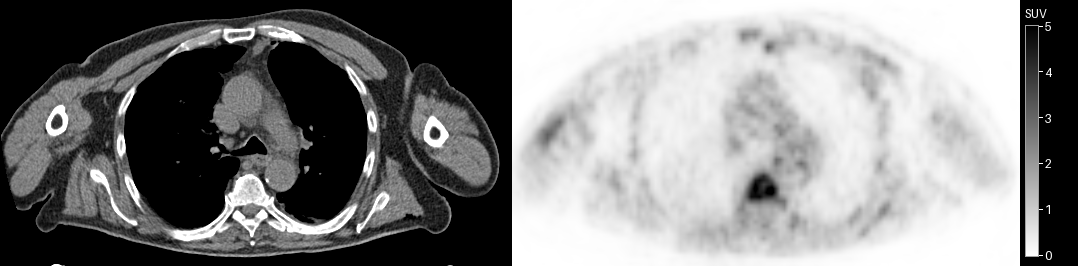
PET/CT with FDG, axial view; CT on the left, PET in inverted gray scale on the right.
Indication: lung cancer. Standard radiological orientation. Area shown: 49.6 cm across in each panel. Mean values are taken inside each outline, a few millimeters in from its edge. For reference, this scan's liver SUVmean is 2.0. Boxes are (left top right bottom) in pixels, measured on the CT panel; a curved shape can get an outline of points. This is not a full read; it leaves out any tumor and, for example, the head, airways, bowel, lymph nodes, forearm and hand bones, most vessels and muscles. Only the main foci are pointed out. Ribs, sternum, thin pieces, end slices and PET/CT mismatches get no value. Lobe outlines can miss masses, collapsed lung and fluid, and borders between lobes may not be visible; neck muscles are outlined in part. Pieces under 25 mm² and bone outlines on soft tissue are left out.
Chest.
Structures:
- Lower lobe of the left lung: (295 215 307 219)
- Lower lobe of the right lung: (146 169 236 228); mean SUV 0.7, well below the liver
- Upper lobe of the left lung: (269 43 365 220); mean SUV 0.4, well below the liver
- Upper lobe of the right lung: (124 46 243 194); mean SUV 0.4, well below the liver
- Aorta: (223 75 262 114) and (264 158 296 191); mean SUV 1.4, below the liver
- Pulmonary artery: (264 109 293 148)
- Left paraspinal muscles: (257 224 287 240); mean SUV 1.2
- Right paraspinal muscles: (217 224 247 242); mean SUV 1.3
- Left humerus: (424 117 448 147); mean SUV 1.1
- Right humerus: (46 105 67 136); mean SUV 1.4
- Left scapula: outline 381,193 387,195 386,203 358,231 358,224 368,216
- Right scapula: outline 92,170 97,170 104,175 115,206 126,218 134,221 134,224 125,220 114,210 106,188 93,180
- Sternum: (223 27 254 42)
- Vertebrae (parts of two levels): (229 175 267 205) and (234 211 242 217) and (257 211 267 216) and (234 217 265 236) and (269 220 283 230); mean SUV 4.3
- Right ribs: (169 43 185 56) and (118 87 133 114) and (118 135 125 156) and (126 177 142 210) and outline 227,197 233,210 213,234 188,240 174,236 174,231 192,231 213,222 223,212
- Left ribs: (288 30 303 42) and (346 67 365 93) and (368 111 376 131) and (363 152 373 176) and outline 270,198 288,218 312,228 328,223 352,206 356,207 336,230 300,233 288,230 268,212 266,204
There is a focus of increased uptake at the level of the chest, 21 cm right of the midline (SUV up to 3.1 here), at (32 129 40 141).